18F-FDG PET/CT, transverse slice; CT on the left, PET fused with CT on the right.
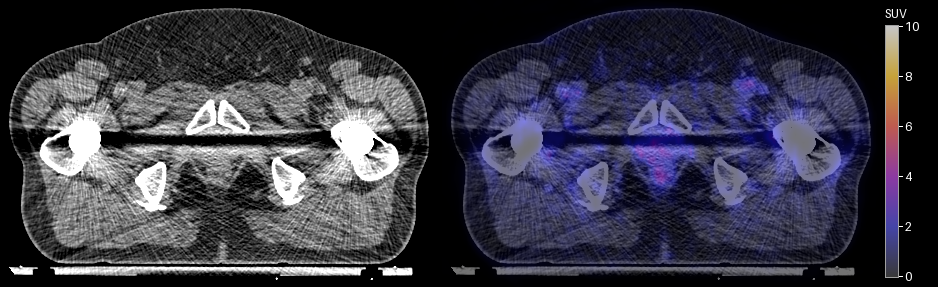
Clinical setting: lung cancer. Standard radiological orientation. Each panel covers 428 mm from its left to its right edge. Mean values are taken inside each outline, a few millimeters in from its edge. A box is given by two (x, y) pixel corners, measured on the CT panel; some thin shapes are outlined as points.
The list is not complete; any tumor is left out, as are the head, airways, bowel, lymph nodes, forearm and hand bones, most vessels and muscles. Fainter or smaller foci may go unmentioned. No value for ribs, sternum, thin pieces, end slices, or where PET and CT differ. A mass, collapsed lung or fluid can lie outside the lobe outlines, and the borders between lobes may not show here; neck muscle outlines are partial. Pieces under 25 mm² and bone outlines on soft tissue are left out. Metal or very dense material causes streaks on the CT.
Pelvic level.
[{"structure": "left gluteus maximus", "location": "(250, 188)-(392, 246)", "uptake": "SUVmean 0.6"}, {"structure": "right gluteus maximus", "location": "(50, 181)-(195, 244)", "uptake": "SUVmean 0.7"}, {"structure": "left iliopsoas", "location": "(335, 101)-(343, 112)"}, {"structure": "left ischium", "location": "(272, 158)-(304, 204)", "uptake": "SUVmean 0.7"}, {"structure": "left pubic bone", "location": "(218, 99)-(249, 134)", "uptake": "SUVmean 0.9"}, {"structure": "right hip bone", "location": "(136, 162)-(166, 211)", "uptake": "SUVmean 0.8"}, {"structure": "right pubic bone", "location": "(185, 99)-(215, 135)", "uptake": "SUVmean 0.9"}, {"structure": "left femur", "location": "(332, 120)-(398, 180)", "uptake": "SUVmean 0.5"}, {"structure": "right femur", "location": "(40, 120)-(101, 175)", "uptake": "SUVmean 0.6"}]